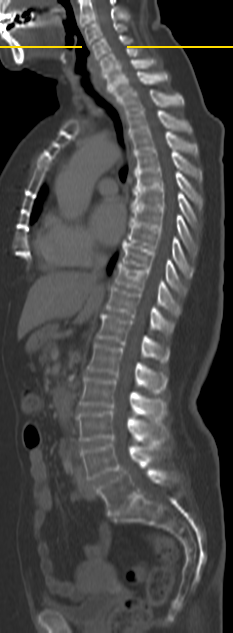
The yellow line on this side view shows where the following axial slice lies.
The line crosses the C4 vertebral body.
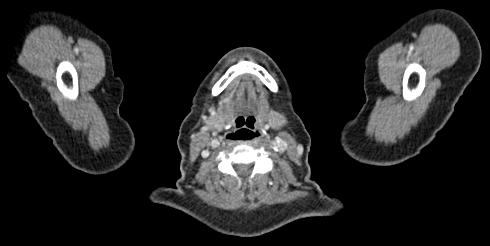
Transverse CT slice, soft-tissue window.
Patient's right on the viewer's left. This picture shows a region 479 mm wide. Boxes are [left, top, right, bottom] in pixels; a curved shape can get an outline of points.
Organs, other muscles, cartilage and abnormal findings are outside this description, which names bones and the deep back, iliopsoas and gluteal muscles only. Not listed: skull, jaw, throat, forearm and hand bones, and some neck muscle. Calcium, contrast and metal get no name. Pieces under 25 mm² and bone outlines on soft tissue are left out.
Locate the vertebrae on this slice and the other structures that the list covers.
Structures:
- C4 vertebra: [218, 146, 271, 176]
- Left humerus: [403, 62, 425, 100]
- Right humerus: [56, 61, 77, 99]